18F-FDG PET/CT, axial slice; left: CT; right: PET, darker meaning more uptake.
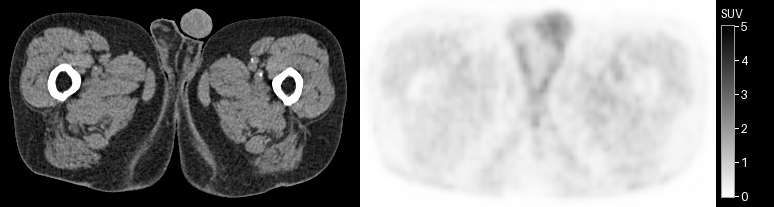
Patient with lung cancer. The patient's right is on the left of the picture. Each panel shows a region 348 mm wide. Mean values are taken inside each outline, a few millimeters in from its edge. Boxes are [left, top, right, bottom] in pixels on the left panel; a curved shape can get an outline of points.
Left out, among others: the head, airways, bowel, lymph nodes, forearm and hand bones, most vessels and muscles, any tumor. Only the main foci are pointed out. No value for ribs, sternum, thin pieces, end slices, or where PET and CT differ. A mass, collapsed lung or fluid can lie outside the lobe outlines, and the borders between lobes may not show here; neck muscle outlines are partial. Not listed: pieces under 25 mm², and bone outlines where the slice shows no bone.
Level of the upper thighs, below the pelvic bones.
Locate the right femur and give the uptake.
At [48, 63, 80, 100]; mean SUV 0.3.
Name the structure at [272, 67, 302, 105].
Left femur, mean SUV 0.3.
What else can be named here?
Right gluteus maximus: [51, 128, 95, 166]; mean SUV 0.6
Left gluteus maximus: [261, 136, 297, 169]; mean SUV 0.6